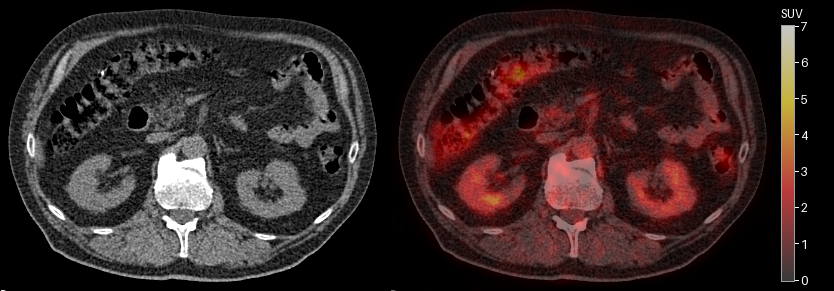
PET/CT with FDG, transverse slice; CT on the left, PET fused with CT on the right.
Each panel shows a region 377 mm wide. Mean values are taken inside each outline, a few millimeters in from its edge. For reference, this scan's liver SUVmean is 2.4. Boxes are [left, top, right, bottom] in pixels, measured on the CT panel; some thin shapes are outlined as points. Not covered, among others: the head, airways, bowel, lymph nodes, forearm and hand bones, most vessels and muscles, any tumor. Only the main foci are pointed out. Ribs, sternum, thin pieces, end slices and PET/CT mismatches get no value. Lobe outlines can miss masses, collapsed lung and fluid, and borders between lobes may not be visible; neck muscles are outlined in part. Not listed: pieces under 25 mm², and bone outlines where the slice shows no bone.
The slice passes through the abdomen.
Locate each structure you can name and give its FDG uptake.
| Structure | Location | Uptake |
|---|---|---|
| left kidney | [235, 159, 305, 218] | SUVmean about 2.2, similar to the liver |
| right kidney | [67, 154, 134, 210] | SUVmean about 2.3, similar to the liver |
| liver | [37, 145, 43, 161] | - |
| pancreas | [155, 97, 183, 127] | SUVmean about 1.2, below the liver |
| aorta | [181, 134, 206, 156] | SUVmean about 1.8, below the liver |
| inferior vena cava | [146, 131, 168, 143] | - |
| left deep back muscles | [191, 228, 263, 264] | SUVmean about 0.8 |
| right deep back muscles | [95, 227, 177, 261] | SUVmean about 0.9 |
| left psoas | [215, 196, 220, 210] | - |
| right psoas | [144, 194, 153, 210] | - |
| vertebra | [155, 168, 208, 210] and outline 166,218 178,225 194,223 194,229 186,235 185,257 180,255 181,242 178,234 167,226 | SUVmean about 1.6 |
| right ribs | [27, 133, 34, 155] and [47, 205, 63, 218] and [94, 228, 111, 233] | - |
| left ribs | [349, 141, 357, 161] and [315, 208, 331, 223] and [255, 234, 274, 238] | - |